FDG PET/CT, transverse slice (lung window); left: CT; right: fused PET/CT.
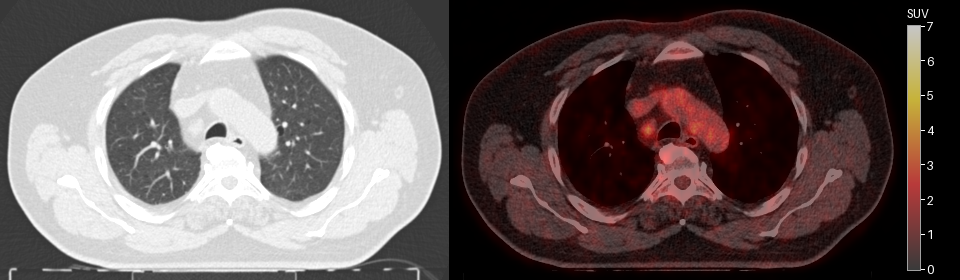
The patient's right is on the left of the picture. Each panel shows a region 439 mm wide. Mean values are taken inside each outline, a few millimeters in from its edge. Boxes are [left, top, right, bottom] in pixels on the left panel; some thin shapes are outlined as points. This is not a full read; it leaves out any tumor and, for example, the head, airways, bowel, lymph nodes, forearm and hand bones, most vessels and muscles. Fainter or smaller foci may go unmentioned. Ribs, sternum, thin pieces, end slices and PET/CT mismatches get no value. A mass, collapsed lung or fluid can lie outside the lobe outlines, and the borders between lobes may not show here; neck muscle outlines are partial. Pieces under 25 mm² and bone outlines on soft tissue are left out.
Thoracic level.
Left lower lobe: [271, 191, 307, 201]. Left upper lobe [256, 55, 344, 196]: SUVmean about 0.5. The right upper lobe is at [105, 63, 201, 205], SUVmean about 0.5. Aorta, [210, 88, 275, 150], SUVmean about 2.1. Left deep back muscles [234, 197, 267, 224]: SUVmean about 0.6. Right deep back muscles, [188, 197, 226, 225], SUVmean about 0.5. The left scapula is at outline 377,169 387,170 387,176 374,183 357,204 339,211 328,222 323,234 309,234 319,230 335,212 356,201 363,194. Right scapula: outline 65,175 77,181 83,196 98,209 111,218 123,221 133,230 128,231 88,205 76,188 58,183 58,180. Sternum at [204, 39, 247, 59]. Vertebrae (parts of two levels) [208, 145, 244, 164] and [197, 166, 261, 202]: SUVmean about 1.2. Right ribs: [140, 55, 167, 74] and [97, 89, 113, 124] and [96, 149, 110, 185] and [185, 165, 212, 199] and outline 117,195 151,214 166,215 173,212 173,214 161,222 136,218 120,205. Left ribs at [290, 54, 316, 71] and [339, 92, 353, 133] and [341, 148, 353, 179] and [247, 164, 267, 197] and outline 331,189 335,189 335,193 320,210 301,216 291,213 291,211 301,211.